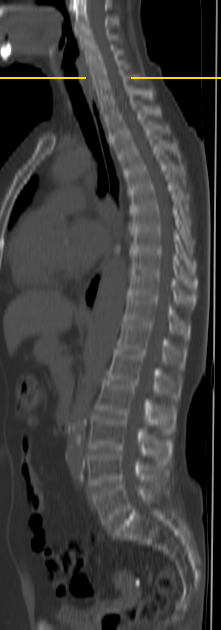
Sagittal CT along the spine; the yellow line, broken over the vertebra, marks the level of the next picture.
The slice is at C6.
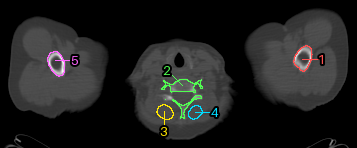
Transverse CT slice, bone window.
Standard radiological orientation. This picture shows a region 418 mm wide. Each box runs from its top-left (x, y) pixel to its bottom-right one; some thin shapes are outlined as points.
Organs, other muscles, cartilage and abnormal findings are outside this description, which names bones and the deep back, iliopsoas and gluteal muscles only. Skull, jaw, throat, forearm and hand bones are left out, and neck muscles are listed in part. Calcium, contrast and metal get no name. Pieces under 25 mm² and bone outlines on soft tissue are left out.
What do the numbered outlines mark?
1: left humerus
2: C6 vertebra
3: right deep back muscles (part)
4: left deep back muscles (part)
5: right humerus
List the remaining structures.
Part of C7: (160, 94) to (172, 99)